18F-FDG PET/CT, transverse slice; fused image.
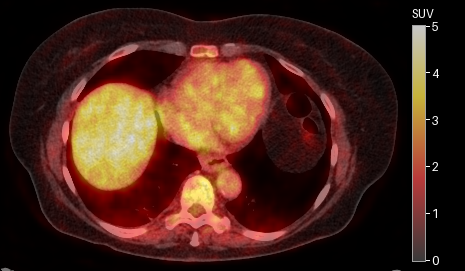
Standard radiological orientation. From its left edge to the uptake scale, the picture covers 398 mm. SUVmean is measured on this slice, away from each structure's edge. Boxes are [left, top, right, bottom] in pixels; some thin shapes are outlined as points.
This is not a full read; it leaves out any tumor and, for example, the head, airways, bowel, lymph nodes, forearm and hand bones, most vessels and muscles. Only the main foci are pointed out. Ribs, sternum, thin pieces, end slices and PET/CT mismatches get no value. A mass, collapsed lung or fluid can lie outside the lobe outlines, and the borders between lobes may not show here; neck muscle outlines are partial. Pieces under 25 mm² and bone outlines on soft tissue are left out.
Lower chest and upper abdomen.
The liver is at [71, 83, 155, 188], SUVmean about 3.8. The left lower lobe is at outline 315,94 329,117 331,151 326,179 312,204 294,221 277,230 253,230 228,210 228,203 234,202 244,188 241,174 228,160 228,155 237,154 260,134 264,153 279,171 285,174 311,171 324,156 328,142 321,109 312,97, SUVmean about 0.4. Right lower lobe [67, 134, 200, 225]: SUVmean about 1.1. Right middle lobe [79, 51, 181, 97]: SUVmean about 0.6. Left upper lobe: [267, 57, 314, 96]. The myocardium is at outline 238,60 254,60 266,69 270,78 270,102 257,133 240,144 231,144 213,131 208,115 222,75, SUVmean about 2.4. The right atrium is at [158, 86, 207, 147], SUVmean about 2.7. Left ventricle [219, 66, 263, 136]: SUVmean about 3.0. The right ventricle is at [173, 61, 234, 117], SUVmean about 2.5. Aorta, [218, 171, 241, 199], SUVmean about 2.3. Inferior vena cava: [187, 143, 200, 150]. Left deep back muscles, [201, 228, 243, 247], SUVmean about 1.4. The right deep back muscles are at [148, 226, 189, 242], SUVmean about 1.3. Sternum: [190, 46, 217, 56]. The vertebrae (parts of two levels) are at [165, 175, 226, 233] and [191, 232, 198, 245], SUVmean about 3.0. The right ribs are at [108, 45, 132, 59] and [71, 80, 84, 100] and [62, 123, 67, 142] and [64, 168, 75, 193] and [101, 223, 146, 236]. The left ribs are at [279, 60, 303, 76] and [321, 94, 334, 117] and [332, 145, 337, 165] and [315, 185, 329, 208] and [242, 230, 283, 239].